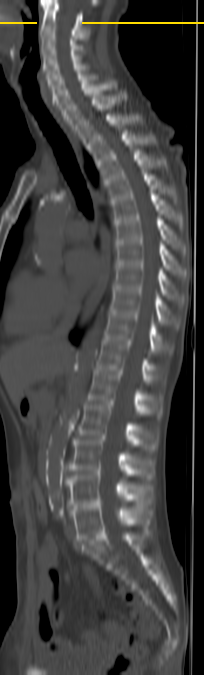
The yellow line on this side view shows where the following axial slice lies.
The line runs through the body of C2.
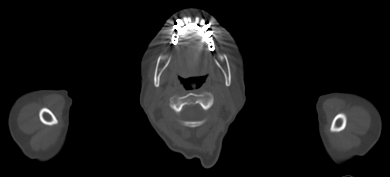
CT, axial slice, bone window.
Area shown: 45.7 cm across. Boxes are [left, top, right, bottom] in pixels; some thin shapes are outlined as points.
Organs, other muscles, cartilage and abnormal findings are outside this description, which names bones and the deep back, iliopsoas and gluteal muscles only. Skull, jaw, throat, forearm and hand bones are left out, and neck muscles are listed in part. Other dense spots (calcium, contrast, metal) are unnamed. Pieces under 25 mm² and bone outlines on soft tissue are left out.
On this slice:
- Part of C1: [181, 120, 204, 127]
- C2 vertebra: [170, 92, 212, 111]
- Left humerus: [330, 113, 347, 131]
- Right humerus: [39, 107, 57, 125]